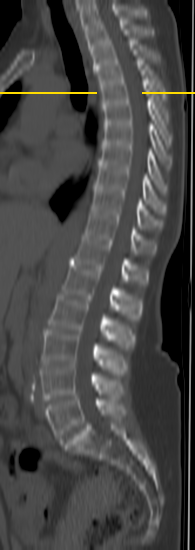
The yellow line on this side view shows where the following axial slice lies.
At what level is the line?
The line crosses the T5 vertebral body.
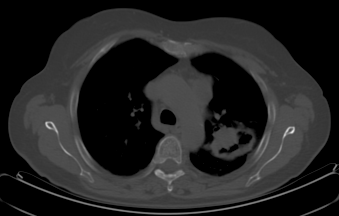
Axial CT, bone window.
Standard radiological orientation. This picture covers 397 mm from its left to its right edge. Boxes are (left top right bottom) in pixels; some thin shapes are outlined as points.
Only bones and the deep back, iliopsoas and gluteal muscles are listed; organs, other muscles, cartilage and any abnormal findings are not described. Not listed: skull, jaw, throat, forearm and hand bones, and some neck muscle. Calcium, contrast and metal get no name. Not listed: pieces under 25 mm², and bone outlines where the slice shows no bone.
Structures:
- Part of T4: (167 185 171 190)
- T5 vertebra: (156 136 181 163) and (154 170 184 184)
- Left 3rd rib: (253 74 266 90)
- Left 4th rib: (268 105 274 123)
- Left 5th rib: (254 134 268 162)
- Right 3rd rib: (89 42 113 66)
- Right 4th rib: (71 93 77 118)
- Right 5th rib: outline 76,139 81,142 95,164 97,171 90,167 81,155
- Right 6th rib: (146 160 156 173)
- Sternum: (163 40 186 56)
- Left scapula: outline 290,126 294,127 294,131 284,137 278,154 264,165 258,179 247,184 248,179 278,151 283,134
- Right scapula: outline 47,121 55,125 62,146 91,174 92,180 80,173 78,163 63,150 55,131 45,125
- Left deep back muscles: (174 177 200 193)
- Right deep back muscles: (136 177 165 193)